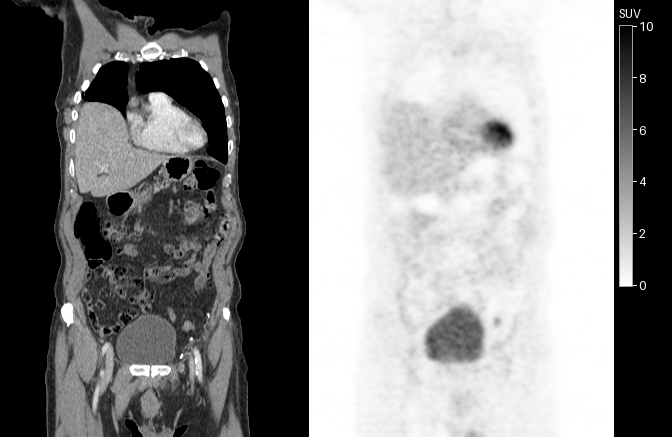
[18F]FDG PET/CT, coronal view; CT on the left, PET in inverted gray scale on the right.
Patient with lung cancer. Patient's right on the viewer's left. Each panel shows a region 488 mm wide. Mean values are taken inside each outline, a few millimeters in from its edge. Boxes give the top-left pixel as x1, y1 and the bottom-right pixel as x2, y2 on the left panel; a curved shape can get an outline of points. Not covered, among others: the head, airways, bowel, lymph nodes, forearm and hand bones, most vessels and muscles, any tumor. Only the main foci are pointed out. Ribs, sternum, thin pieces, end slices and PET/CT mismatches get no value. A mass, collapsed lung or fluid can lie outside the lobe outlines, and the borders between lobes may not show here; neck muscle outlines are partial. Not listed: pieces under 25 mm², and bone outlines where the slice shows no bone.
The plane lies in the front part of the trunk.
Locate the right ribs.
At x1=116 y1=53 x2=120 y2=59 and x1=93 y1=64 x2=100 y2=74 and x1=82 y1=81 x2=88 y2=89 and x1=74 y1=92 x2=80 y2=102 and x1=72 y1=111 x2=76 y2=119 and x1=70 y1=131 x2=74 y2=142 and x1=70 y1=161 x2=73 y2=175.
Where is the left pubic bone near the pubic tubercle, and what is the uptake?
At x1=152 y1=366 x2=169 y2=376; mean SUV 1.4.
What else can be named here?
Liver: x1=74 y1=103 x2=172 y2=196; mean SUV 2.1
Upper lobe of the left lung: x1=136 y1=58 x2=226 y2=162; mean SUV 0.4, well below the liver
Right atrium: x1=129 y1=114 x2=141 y2=121
Heart muscle: x1=176 y1=118 x2=207 y2=151; mean SUV 6.7, well above the liver
Left ribs: x1=199 y1=62 x2=206 y2=70 and x1=213 y1=79 x2=217 y2=87 and x1=221 y1=96 x2=226 y2=106 and x1=226 y1=116 x2=229 y2=127 and x1=227 y1=141 x2=231 y2=155
Left ventricle: x1=187 y1=129 x2=202 y2=145; mean SUV 7.7, well above the liver
Right external iliac or femoral artery: x1=101 y1=343 x2=107 y2=353
Pulmonary artery: x1=152 y1=94 x2=163 y2=97
Stomach with its contents: x1=106 y1=189 x2=154 y2=213 and x1=161 y1=156 x2=193 y2=183; mean SUV 0.5, well below the liver
Right external iliac or femoral vein: x1=103 y1=347 x2=113 y2=380; mean SUV 1.1, below the liver
Left external iliac or femoral vein: x1=189 y1=358 x2=193 y2=374
Left iliopsoas muscle: x1=211 y1=326 x2=225 y2=361; mean SUV 0.8
Portal or splenic vein: x1=101 y1=165 x2=108 y2=172
Bladder: x1=117 y1=321 x2=174 y2=363; SUV up to 7.3 here
Right pubic bone near the pubic tubercle: x1=130 y1=364 x2=148 y2=374; mean SUV 1.5
Middle lobe of the right lung: x1=100 y1=99 x2=126 y2=115
Left external iliac or femoral artery: x1=194 y1=349 x2=201 y2=376; mean SUV 1.4, below the liver
Left iliac bone: x1=224 y1=309 x2=228 y2=318
Upper lobe of the right lung: x1=83 y1=62 x2=127 y2=100; mean SUV 0.3, well below the liver
Pancreas: x1=154 y1=184 x2=162 y2=190
Right ventricle: x1=133 y1=98 x2=190 y2=153; mean SUV 2.4, similar to the liver
Sternum: x1=139 y1=43 x2=163 y2=59
Right iliac bone: x1=61 y1=304 x2=71 y2=323; mean SUV 1.0
Right iliopsoas muscle: x1=72 y1=324 x2=97 y2=380; mean SUV 0.8
Increased uptake in or close to the bladder lies at x1=116 y1=308 x2=173 y2=361; SUV up to 7.3 here.